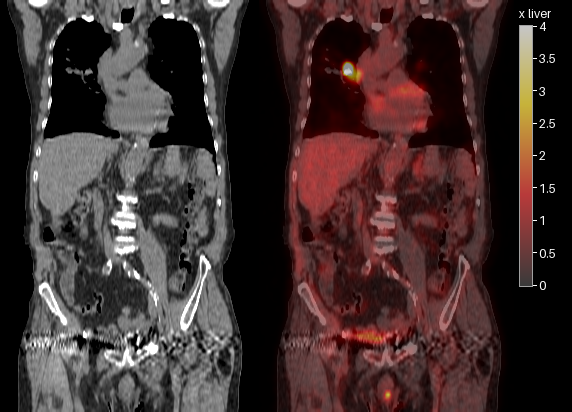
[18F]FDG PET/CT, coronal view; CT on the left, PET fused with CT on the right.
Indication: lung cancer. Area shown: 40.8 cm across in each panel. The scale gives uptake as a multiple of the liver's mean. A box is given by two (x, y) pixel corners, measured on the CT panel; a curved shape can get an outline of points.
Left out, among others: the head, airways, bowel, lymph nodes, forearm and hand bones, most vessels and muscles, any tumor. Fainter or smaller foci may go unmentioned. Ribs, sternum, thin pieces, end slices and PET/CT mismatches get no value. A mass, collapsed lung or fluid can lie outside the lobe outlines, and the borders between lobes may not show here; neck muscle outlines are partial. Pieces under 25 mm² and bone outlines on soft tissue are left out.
The plane lies in the middle of the trunk.
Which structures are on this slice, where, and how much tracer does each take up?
[{"structure": "left adrenal gland", "location": "(152, 159)-(161, 180)"}, {"structure": "right adrenal gland", "location": "(106, 162)-(110, 171)"}, {"structure": "urinary bladder", "location": "(111, 337)-(129, 349)", "uptake": "peak uptake 2.2 times the liver's mean"}, {"structure": "liver", "location": "(39, 134)-(110, 214)", "uptake": "mean uptake on this slice 1.1 times the whole liver's mean"}, {"structure": "left lower lobe", "location": "(150, 131)-(214, 149)", "uptake": "mean uptake 0.2 times the liver's"}, {"structure": "right lower lobe", "location": "(45, 94)-(100, 133)", "uptake": "mean uptake 0.3 times the liver's"}, {"structure": "right middle lobe", "location": "(52, 81)-(102, 108)", "uptake": "mean uptake 0.3 times the liver's"}, {"structure": "left upper lobe", "location": "(149, 16)-(209, 133)", "uptake": "mean uptake 0.2 times the liver's"}, {"structure": "right upper lobe", "location": "(52, 19)-(109, 83)", "uptake": "mean uptake 0.2 times the liver's"}, {"structure": "pancreas", "location": "(166, 162)-(186, 177)"}, {"structure": "spleen", "location": "(198, 159)-(214, 180)", "uptake": "mean uptake 0.7 times the liver's"}, {"structure": "left thyroid lobe", "location": "(134, 3)-(139, 21)"}, {"structure": "right thyroid lobe", "location": "(114, 0)-(118, 11)"}, {"structure": "myocardium", "location": "(155, 106)-(172, 130)"}, {"structure": "left atrium", "location": "(114, 94)-(161, 130)", "uptake": "mean uptake 0.8 times the liver's"}, {"structure": "aorta", "location": "(111, 44)-(144, 74) and (125, 137)-(148, 183)", "uptake": "mean uptake 0.8 times the liver's"}, {"structure": "left iliac artery", "location": "outline (142, 281) (146, 281) (147, 284) (151, 284) (155, 296) (159, 300) (162, 320) (159, 320) (158, 309) (156, 308) (155, 300) (149, 292) (149, 287) (146, 283) (142, 283) and (122, 259)-(138, 280)"}, {"structure": "right iliac artery", "location": "(102, 259)-(111, 274)"}, {"structure": "right external iliac or femoral artery", "location": "(78, 328)-(89, 349)"}, {"structure": "right femoral artery", "location": "(75, 362)-(80, 370)"}, {"structure": "left common iliac vein", "location": "(114, 256)-(121, 264)"}, {"structure": "left external iliac or femoral vein", "location": "(158, 321)-(162, 333)"}, {"structure": "right external iliac or femoral vein", "location": "(81, 331)-(91, 367)"}, {"structure": "right common iliac vein", "location": "(106, 253)-(111, 258)"}, {"structure": "inferior vena cava", "location": "(105, 234)-(111, 249) and (108, 144)-(117, 155)"}, {"structure": "pulmonary artery", "location": "(116, 69)-(147, 90)", "uptake": "mean uptake 0.7 times the liver's"}, {"structure": "left gluteus medius", "location": "(207, 275)-(228, 333)", "uptake": "mean uptake 0.3 times the liver's"}, {"structure": "left gluteus minimus", "location": "(196, 290)-(210, 336)", "uptake": "mean uptake 0.4 times the liver's"}, {"structure": "right gluteus minimus", "location": "(42, 306)-(48, 317)"}, {"structure": "left iliopsoas", "location": "outline (141, 228) (144, 231) (149, 231) (161, 250) (167, 303) (179, 303) (180, 300) (184, 300) (193, 286) (196, 275) (198, 275) (197, 286) (179, 315) (178, 325) (181, 345) (195, 346) (195, 361) (191, 367) (183, 367) (180, 358) (181, 346) (179, 340) (175, 336) (171, 336) (169, 331) (166, 330) (166, 306) (161, 302) (157, 290) (147, 274) (141, 255)", "uptake": "mean uptake 0.4 times the liver's"}, {"structure": "right iliopsoas", "location": "(59, 303)-(80, 339) and (61, 350)-(69, 358)", "uptake": "mean uptake 0.7 times the liver's"}, {"structure": "left ilium", "location": "outline (200, 256) (204, 256) (209, 267) (192, 320) (188, 327) (182, 330) (180, 321) (183, 312) (199, 283)", "uptake": "mean uptake 0.5 times the liver's"}, {"structure": "left pubic bone", "location": "(127, 343)-(158, 364)", "uptake": "mean uptake 0.6 times the liver's"}, {"structure": "right ilium", "location": "outline (40, 284) (48, 284) (50, 287) (50, 292) (58, 306) (58, 311) (65, 318) (65, 324) (62, 324) (58, 314) (53, 314) (48, 303) (40, 296)", "uptake": "mean uptake 0.5 times the liver's"}, {"structure": "right pubic bone", "location": "(104, 350)-(125, 367)", "uptake": "mean uptake 0.7 times the liver's"}, {"structure": "right hip bone", "location": "(70, 350)-(74, 352)"}, {"structure": "left clavicle", "location": "(161, 0)-(169, 2)"}, {"structure": "left humerus", "location": "(207, 0)-(228, 5)"}, {"structure": "right humerus", "location": "(28, 0)-(47, 5)"}, {"structure": "vertebrae (parts of three levels)", "location": "(117, 197)-(135, 217) and (114, 222)-(134, 227) and (117, 237)-(132, 239) and (117, 247)-(129, 252)"}, {"structure": "right ribs", "location": "(82, 16)-(92, 21) and (68, 19)-(74, 21) and (57, 28)-(62, 33) and (50, 41)-(54, 49) and (48, 56)-(52, 65) and (48, 78)-(51, 86) and (48, 97)-(50, 108) and (42, 119)-(46, 127) and (37, 147)-(39, 155) and (34, 172)-(36, 180)"}, {"structure": "left ribs", "location": "(163, 12)-(172, 18) and (179, 16)-(187, 21) and (193, 25)-(198, 30) and (199, 41)-(203, 46) and (201, 56)-(204, 61) and (203, 75)-(206, 83) and (204, 94)-(207, 105) and (208, 115)-(211, 124) and (214, 140)-(217, 152) and (218, 165)-(220, 174)"}]
Increased uptake in or close to the urinary bladder lies at (110, 334)-(111, 339) and (113, 337)-(121, 339); brightest of these: peak uptake 2.2 times the liver's mean.
Focal uptake in the chest, right of the midline, next to the right upper lobe, at (83, 62)-(103, 83): peak over 4 x liver, where the scale ends. There is a focus of increased uptake in the region below the hip bones, near the midline (peak uptake 2.9 times the liver's mean), at (126, 393)-(130, 399). Focal uptake in the chest, left of the midline, next to the left atrium and the pulmonary artery, at (138, 84)-(162, 93): peak uptake 1.8 times the liver's mean.
There is also increased uptake at (100, 334)-(102, 336) (peak uptake 2.0 times the liver's mean).